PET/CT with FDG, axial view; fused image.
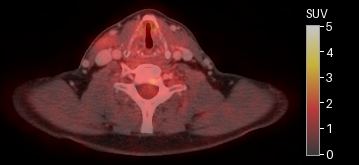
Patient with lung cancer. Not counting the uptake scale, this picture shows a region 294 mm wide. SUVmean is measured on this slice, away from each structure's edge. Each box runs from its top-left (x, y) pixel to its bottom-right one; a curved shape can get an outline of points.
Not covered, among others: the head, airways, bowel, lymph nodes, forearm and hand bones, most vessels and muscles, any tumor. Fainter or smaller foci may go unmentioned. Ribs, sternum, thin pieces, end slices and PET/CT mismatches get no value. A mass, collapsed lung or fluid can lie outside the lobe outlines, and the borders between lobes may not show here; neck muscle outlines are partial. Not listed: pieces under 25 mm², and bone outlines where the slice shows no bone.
The slice passes through the lower neck.
Outlined structures:
Left paraspinal muscles (part): (155, 105) to (185, 130); mean SUV 0.7
Right paraspinal muscles (part): (109, 102) to (139, 127); mean SUV 0.7
Cervical vertebrae (parts of two levels): (121, 64) to (160, 81) and outline (158, 79) (165, 87) (180, 84) (185, 85) (185, 89) (175, 90) (158, 103) (151, 113) (151, 132) (141, 132) (143, 110) (130, 93) (118, 89) (115, 84) (133, 85) (136, 92) (148, 101) (160, 90) (160, 85) (154, 83); mean SUV 1.4